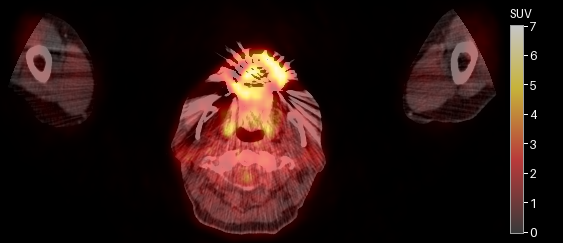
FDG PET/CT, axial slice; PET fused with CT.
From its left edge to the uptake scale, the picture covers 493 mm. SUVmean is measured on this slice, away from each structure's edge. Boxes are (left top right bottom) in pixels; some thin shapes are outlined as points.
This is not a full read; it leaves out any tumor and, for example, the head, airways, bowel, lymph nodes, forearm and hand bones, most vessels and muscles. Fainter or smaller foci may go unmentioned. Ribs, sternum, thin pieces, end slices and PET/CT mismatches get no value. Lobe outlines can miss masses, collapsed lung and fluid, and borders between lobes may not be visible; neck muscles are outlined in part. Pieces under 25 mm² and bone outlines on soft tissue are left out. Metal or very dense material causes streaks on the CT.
Level of the upper cervical spine.
Left humerus (451 39 476 84): SUVmean 0.7. Right humerus, (26 44 51 82), SUVmean 0.9. The cervical vertebrae (parts of two levels) are at (201 150 237 174) and (238 150 262 165) and (259 152 275 171) and (279 157 294 168), SUVmean 2.3.
An area of increased uptake lies at the level of the upper neck, over 4 cm in front of the spine, near the midline, covering (222 50 290 137); peak SUV 6.4 in this picture.